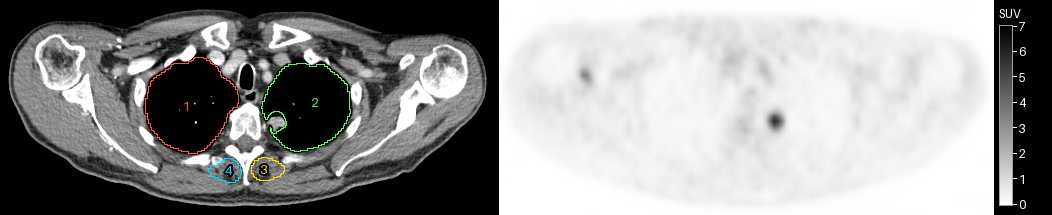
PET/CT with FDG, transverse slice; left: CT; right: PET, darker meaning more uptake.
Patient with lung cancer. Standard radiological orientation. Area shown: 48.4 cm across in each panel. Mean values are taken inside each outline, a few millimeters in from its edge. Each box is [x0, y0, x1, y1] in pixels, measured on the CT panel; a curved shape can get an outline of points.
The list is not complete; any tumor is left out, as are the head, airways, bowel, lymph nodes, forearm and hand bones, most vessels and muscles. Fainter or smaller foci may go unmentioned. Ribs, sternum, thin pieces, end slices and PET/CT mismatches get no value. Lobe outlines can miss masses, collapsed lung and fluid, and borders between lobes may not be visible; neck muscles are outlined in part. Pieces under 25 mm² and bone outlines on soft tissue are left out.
Chest.
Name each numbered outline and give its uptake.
1: right upper lobe, SUVmean about 0.3
2: left upper lobe, SUVmean about 0.3
3: left deep back muscles, SUVmean about 0.6
4: right deep back muscles, SUVmean about 0.5
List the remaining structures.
Left clavicle: [270, 24, 311, 47]; SUVmean about 0.7
Right clavicle: [199, 22, 228, 48]; SUVmean about 0.8
Left humerus: [419, 45, 467, 98]; SUVmean about 0.3
Right humerus: [35, 34, 84, 90]; SUVmean about 0.3
Left scapula: outline 416,81 432,96 433,103 419,103 415,108 415,120 410,125 375,150 349,161 337,174 347,161 374,147 394,129 400,110 400,94 and [400, 55, 414, 68]; SUVmean about 0.5
Right scapula: outline 85,74 99,124 126,153 151,164 155,171 111,146 102,138 92,116 63,95 62,91 72,87; SUVmean about 0.8
Vertebrae (parts of three levels): [238, 104, 257, 111] and [230, 109, 260, 139] and outline 227,148 235,148 241,154 244,152 249,154 254,148 263,149 247,166 246,184 241,163 237,157 227,153 225,150 and [211, 157, 221, 164]; SUVmean about 1.1
Right ribs: [165, 48, 193, 67] and [134, 80, 144, 105] and [141, 128, 153, 145] and [185, 155, 209, 164]
Left ribs: [305, 51, 329, 65] and [351, 84, 360, 103] and [347, 118, 358, 137] and [284, 156, 299, 161]
Focal uptake in the left lung field, in or next to the left upper lobe, at [269, 113, 284, 129]: peak SUV 5.8 in this picture. A focus of increased uptake lies in the right arm or shoulder, at [82, 71, 89, 79]; peak SUV 3.2 in this picture.